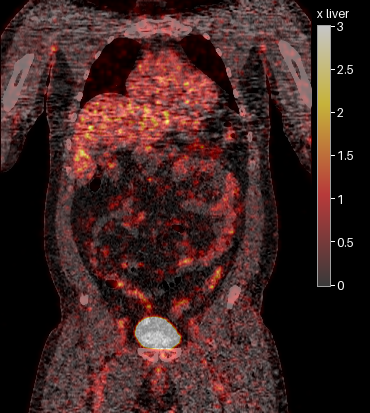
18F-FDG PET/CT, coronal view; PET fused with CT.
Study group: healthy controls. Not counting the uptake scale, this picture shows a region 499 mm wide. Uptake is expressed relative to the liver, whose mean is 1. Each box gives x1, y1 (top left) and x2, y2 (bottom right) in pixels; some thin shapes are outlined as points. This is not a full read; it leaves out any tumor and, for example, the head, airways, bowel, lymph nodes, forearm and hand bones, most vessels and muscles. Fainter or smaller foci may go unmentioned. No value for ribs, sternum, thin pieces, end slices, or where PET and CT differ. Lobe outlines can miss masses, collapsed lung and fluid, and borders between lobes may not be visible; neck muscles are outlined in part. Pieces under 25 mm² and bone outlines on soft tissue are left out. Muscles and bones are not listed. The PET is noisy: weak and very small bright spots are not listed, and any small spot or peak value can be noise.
The plane lies in the front part of the trunk.
Urinary bladder x1=141 y1=334 x2=170 y2=345: peak over 3 x liver, where the scale ends. Gallbladder, x1=94 y1=144 x2=113 y2=164, mean uptake 0.5 times the liver's. The liver is at x1=71 y1=95 x2=184 y2=188, mean uptake on this slice 1.0 times the whole liver's mean. The right middle lobe is at x1=80 y1=70 x2=130 y2=107, mean uptake 0.2 times the liver's. The left upper lobe is at outline 196,37 209,42 223,64 237,112 229,107 229,94 207,75 203,74 182,49 182,41, mean uptake 0.2 times the liver's. The right upper lobe is at x1=91 y1=40 x2=139 y2=71, mean uptake 0.2 times the liver's. Pancreas x1=142 y1=146 x2=179 y2=176: mean uptake 0.3 times the liver's. Stomach, x1=177 y1=120 x2=203 y2=141 and x1=135 y1=148 x2=153 y2=162, mean uptake 0.6 times the liver's. Myocardium x1=167 y1=70 x2=217 y2=113: mean uptake 0.7 times the liver's. The right atrium is at x1=126 y1=66 x2=154 y2=103, mean uptake 0.8 times the liver's. Left ventricle x1=179 y1=76 x2=210 y2=109: mean uptake 0.9 times the liver's. The right ventricle is at x1=145 y1=86 x2=176 y2=112, mean uptake 0.9 times the liver's. Aorta x1=142 y1=56 x2=165 y2=84: mean uptake 0.7 times the liver's. Left iliac artery: x1=190 y1=318 x2=196 y2=329. Right iliac artery at x1=118 y1=316 x2=126 y2=327. Left external iliac or femoral vein: x1=188 y1=327 x2=196 y2=345. Right external iliac or femoral vein at x1=118 y1=328 x2=126 y2=345. Main pulmonary artery, x1=158 y1=51 x2=182 y2=75, mean uptake 0.8 times the liver's.
Increased uptake in or close to the urinary bladder lies at x1=135 y1=318 x2=179 y2=349; peak over 3 x liver, where the scale ends. The bladder's area of uptake on PET is larger than its outline on the CT.